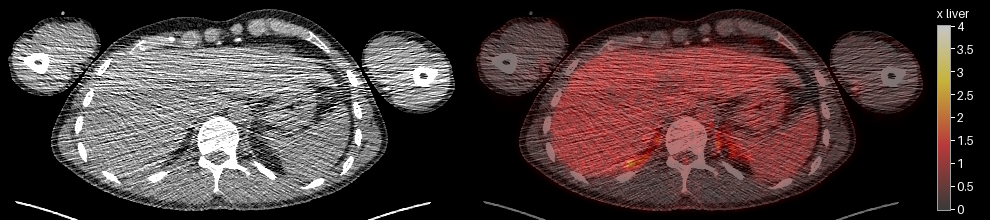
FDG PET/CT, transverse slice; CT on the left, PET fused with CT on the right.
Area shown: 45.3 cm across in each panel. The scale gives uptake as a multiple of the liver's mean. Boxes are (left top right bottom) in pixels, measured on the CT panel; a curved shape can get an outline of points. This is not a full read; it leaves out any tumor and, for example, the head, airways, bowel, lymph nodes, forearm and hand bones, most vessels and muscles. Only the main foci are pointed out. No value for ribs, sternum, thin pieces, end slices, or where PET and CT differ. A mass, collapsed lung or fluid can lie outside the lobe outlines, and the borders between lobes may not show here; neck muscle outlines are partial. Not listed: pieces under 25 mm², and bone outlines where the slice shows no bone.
Abdomen.
| Structure | Location | Uptake |
|---|---|---|
| liver | (83 50 319 176) | here 1.0 times the whole liver's mean |
| spleen | (262 105 347 179) | about 0.8 x liver |
| stomach with its contents | (259 87 313 133) | about 0.8 x liver |
| aorta | (228 105 248 122) | about 0.9 x liver |
| IVC | (186 108 202 121) | - |
| left paraspinal muscles | (222 172 286 200) | about 0.2 x liver |
| right paraspinal muscles | (156 168 212 199) | about 0.2 x liver |
| left humerus | (412 67 437 86) | about 0.1 x liver |
| right humerus | (23 53 49 73) | about 0.1 x liver |
| vertebra | (198 117 247 190) | about 0.8 x liver |
| right ribs | (98 60 110 74) and (84 90 92 105) and (75 117 81 132) and (78 143 85 160) and (104 171 118 182) and (149 172 164 180) | - |
| left ribs | (311 36 326 49) and (348 70 356 85) and (354 102 360 117) and (355 130 360 144) and (343 157 352 172) and (255 162 274 178) and (304 179 323 188) | - |